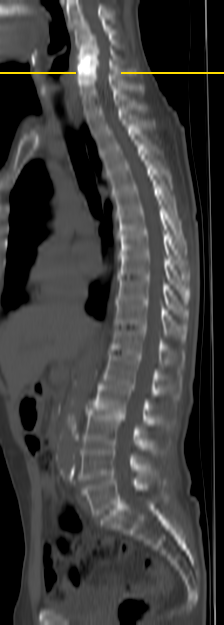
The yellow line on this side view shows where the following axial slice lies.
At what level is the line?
The line runs through the body of C6.
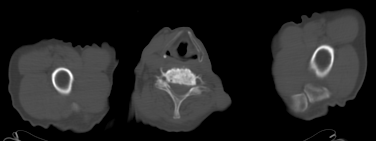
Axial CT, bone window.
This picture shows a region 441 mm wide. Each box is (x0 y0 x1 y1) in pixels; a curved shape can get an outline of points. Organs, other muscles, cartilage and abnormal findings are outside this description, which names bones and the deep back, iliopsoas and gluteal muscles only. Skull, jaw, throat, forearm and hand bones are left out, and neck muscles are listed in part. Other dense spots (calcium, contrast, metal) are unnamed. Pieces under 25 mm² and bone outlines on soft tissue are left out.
The C6 vertebra is at outline 160,68 165,73 174,68 188,69 196,76 200,73 201,80 205,82 200,85 167,83 174,96 184,95 191,90 200,91 181,101 178,118 173,117 175,105 169,93 155,86 157,79 153,75 159,77. Part of C7 at (191 85 208 91). Left clavicle: (294 94 307 109). Left humerus at (310 43 333 77). Right humerus at (51 66 72 94). Left scapula: (306 84 328 101). Left deep back muscles (part): (183 99 203 116). Right deep back muscles (part) at (152 97 168 112).